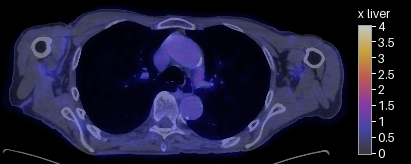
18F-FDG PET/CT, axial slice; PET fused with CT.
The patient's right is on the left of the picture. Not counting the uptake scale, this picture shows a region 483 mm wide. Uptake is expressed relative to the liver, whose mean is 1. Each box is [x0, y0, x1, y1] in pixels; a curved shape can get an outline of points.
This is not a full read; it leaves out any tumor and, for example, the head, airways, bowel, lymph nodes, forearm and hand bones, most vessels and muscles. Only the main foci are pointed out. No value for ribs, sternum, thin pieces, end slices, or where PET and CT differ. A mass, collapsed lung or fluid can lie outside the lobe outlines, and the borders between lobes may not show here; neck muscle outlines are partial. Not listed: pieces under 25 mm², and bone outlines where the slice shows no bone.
Thoracic level.
Lower lobe of the left lung, [186, 106, 249, 138], about 0.2 x liver. Lower lobe of the right lung outline 169,82 174,83 174,88 159,90 151,100 146,118 133,129 118,133 108,132 101,129 90,116 90,114 129,103: about 0.2 x liver. Upper lobe of the left lung, [189, 27, 269, 121], about 0.1 x liver. Upper lobe of the right lung [77, 23, 164, 114]: about 0.1 x liver. Aorta, [169, 38, 201, 68] and [180, 92, 202, 119], about 0.9 x liver. Left paraspinal muscles [168, 135, 194, 147]: about 0.5 x liver. The right paraspinal muscles are at [139, 133, 160, 146], about 0.5 x liver. Left humerus, [304, 47, 324, 67], about 0.2 x liver. Right humerus, [31, 37, 51, 57], about 0.2 x liver. Left scapula: outline 276,103 283,105 284,110 272,115 264,124 259,138 247,147 246,145 251,143 259,135 263,122. Right scapula outline 65,107 69,107 74,112 82,137 93,150 90,150 82,143 76,123 62,114 62,109: about 0.4 x liver. Sternum at [158, 18, 194, 28]. The vertebrae (parts of two levels) are at [150, 94, 187, 137] and [161, 144, 165, 150], about 0.6 x liver. Right ribs at [105, 20, 124, 28] and [72, 47, 80, 68] and [72, 87, 79, 100] and [77, 109, 84, 119] and [86, 125, 102, 138]. The left ribs are at [223, 23, 242, 31] and [263, 47, 273, 68] and [265, 90, 272, 108] and [179, 115, 183, 121] and [249, 120, 258, 131] and [221, 137, 239, 146].